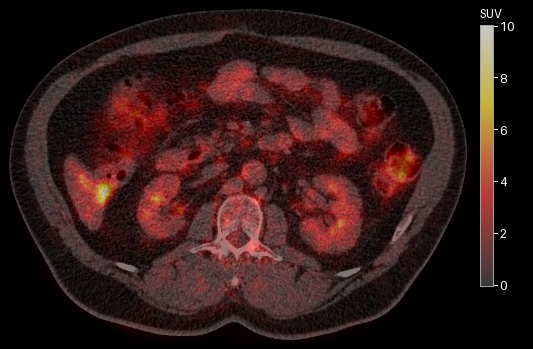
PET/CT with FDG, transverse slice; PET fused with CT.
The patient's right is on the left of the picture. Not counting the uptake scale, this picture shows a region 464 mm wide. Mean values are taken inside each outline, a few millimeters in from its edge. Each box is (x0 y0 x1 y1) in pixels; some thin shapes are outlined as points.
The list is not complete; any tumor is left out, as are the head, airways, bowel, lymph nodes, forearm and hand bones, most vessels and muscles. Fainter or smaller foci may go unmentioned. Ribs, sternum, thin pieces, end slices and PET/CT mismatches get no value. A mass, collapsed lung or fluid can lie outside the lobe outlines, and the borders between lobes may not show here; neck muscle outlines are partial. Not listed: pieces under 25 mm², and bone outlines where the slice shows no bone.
The slice passes through the abdomen.
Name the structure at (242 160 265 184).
Aorta, mean SUV 2.1, similar to the liver.
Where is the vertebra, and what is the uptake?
At (191 194 281 259); mean SUV 2.2.
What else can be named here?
Left paraspinal muscles: (242 260 324 315); mean SUV 1.0
Liver: (63 156 105 230); mean SUV 2.2 outside the focus
IVC: (202 163 225 178); mean SUV 1.2, below the liver
Right rib: (117 262 134 270)
Right paraspinal muscles: (148 254 230 307); mean SUV 0.9
Right psoas muscle: (189 203 213 238); mean SUV 0.8
Left ribs: (393 217 410 241) and (339 268 359 275)
Right kidney: (137 174 184 238); mean SUV 2.8, above the liver
Pancreas: (194 131 233 156); mean SUV 1.7, below the liver
Left psoas muscle: (265 205 285 244); mean SUV 1.1
Left kidney: (300 174 361 252); mean SUV 2.9, above the liver
Increased uptake in or close to the left kidney lies at (330 182 336 191), (330 229 335 234) and (337 219 345 230); highest among them: SUV up to 6.2 here. Increased uptake in or close to the right kidney lies at (143 211 150 217), (150 193 164 206) and (178 206 182 212); highest among them: SUV up to 6.0 here.
A focus of increased uptake lies at the edge of the liver, at (79 174 114 205); SUV up to 9.3 here.
There is also increased uptake at (385 153 412 183), (132 110 139 116) and (120 103 127 109) (highest among them: SUV up to 5.6 here), outside the named organs.